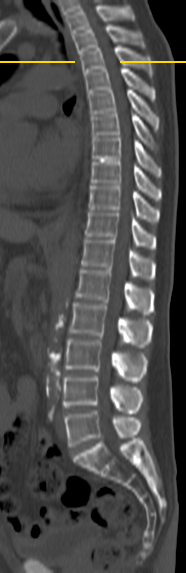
The yellow line on this side view shows where the following axial slice lies.
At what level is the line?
Level: T4.
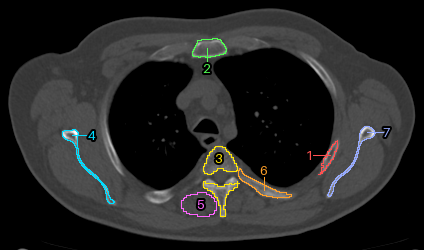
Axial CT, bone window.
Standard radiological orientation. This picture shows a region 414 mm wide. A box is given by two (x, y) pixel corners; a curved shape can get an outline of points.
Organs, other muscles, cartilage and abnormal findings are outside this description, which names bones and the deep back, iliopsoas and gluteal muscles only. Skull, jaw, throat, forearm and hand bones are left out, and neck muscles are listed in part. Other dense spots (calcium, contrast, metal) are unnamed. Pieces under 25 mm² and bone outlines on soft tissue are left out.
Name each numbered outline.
1: left rib 4
2: sternum
3: T4
4: right scapula
5: right paraspinal muscles
6: left rib 5
7: left scapula
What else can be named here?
Part of T5: (226, 177)-(237, 183) and (204, 178)-(214, 182)
Left rib 3: outline (303, 54) (316, 61) (322, 67) (333, 83) (336, 96) (329, 90) (329, 87) (315, 71) (314, 67) (307, 62)
Right rib 2: (149, 51)-(159, 59)
Right rib 3: (103, 124)-(123, 174)
Right rib 4: (146, 189)-(173, 202)
Right rib 5: (195, 169)-(201, 182)
Left paraspinal muscles: (227, 191)-(262, 213)